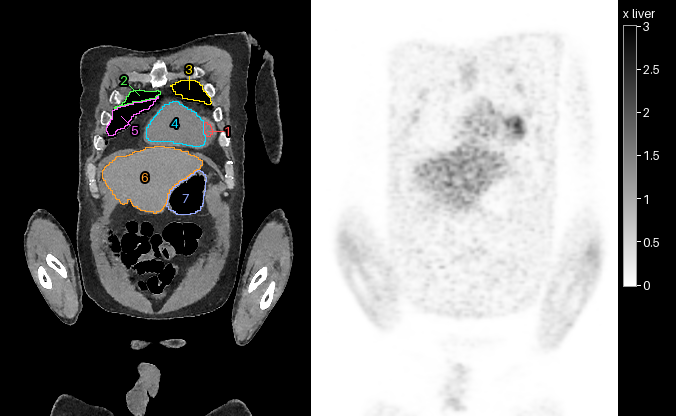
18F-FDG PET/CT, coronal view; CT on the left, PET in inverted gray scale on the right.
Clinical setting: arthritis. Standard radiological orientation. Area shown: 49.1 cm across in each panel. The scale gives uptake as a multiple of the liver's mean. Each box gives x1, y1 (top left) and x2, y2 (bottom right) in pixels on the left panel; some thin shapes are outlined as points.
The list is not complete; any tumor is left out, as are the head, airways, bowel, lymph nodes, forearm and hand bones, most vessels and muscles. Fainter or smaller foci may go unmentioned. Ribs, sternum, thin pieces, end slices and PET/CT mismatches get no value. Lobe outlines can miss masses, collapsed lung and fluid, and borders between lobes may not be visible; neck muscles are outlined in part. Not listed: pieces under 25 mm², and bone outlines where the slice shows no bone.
The plane lies in the front part of the trunk.
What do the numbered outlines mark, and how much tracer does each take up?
1: myocardium, peak uptake 2.2 times the liver's mean
2: right upper lobe
3: left upper lobe
4: right ventricle, mean uptake 0.7 times the liver's
5: right middle lobe, mean uptake 0.1 times the liver's
6: liver, here 1.0 times the whole liver's mean
7: stomach, mean uptake 0.1 times the liver's
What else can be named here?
Sternum: x1=148 y1=60 x2=167 y2=88
Right ribs: x1=110 y1=91 x2=118 y2=103 and x1=101 y1=112 x2=111 y2=124 and x1=94 y1=135 x2=100 y2=146
Left ribs: x1=193 y1=67 x2=202 y2=76 and x1=203 y1=84 x2=213 y2=95 and x1=212 y1=109 x2=221 y2=120 and x1=221 y1=131 x2=228 y2=145